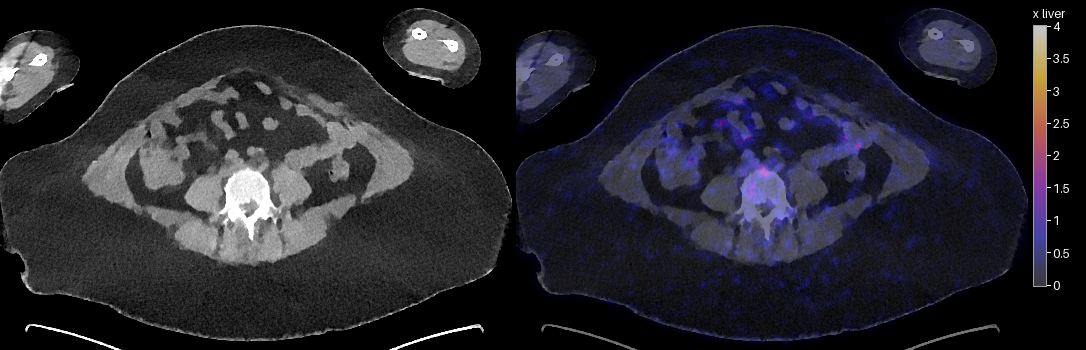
18F-FDG PET/CT, transverse slice; CT on the left, PET fused with CT on the right.
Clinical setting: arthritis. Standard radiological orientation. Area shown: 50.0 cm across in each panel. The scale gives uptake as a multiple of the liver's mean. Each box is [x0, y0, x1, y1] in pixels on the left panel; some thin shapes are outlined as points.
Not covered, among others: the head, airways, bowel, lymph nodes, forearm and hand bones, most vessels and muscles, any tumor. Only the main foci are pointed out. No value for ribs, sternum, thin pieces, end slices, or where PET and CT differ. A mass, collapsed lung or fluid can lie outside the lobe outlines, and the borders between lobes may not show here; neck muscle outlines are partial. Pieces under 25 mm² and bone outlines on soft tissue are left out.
The slice passes through the abdomen.
| Structure | Location | Uptake |
|---|---|---|
| left common iliac artery | [260, 161, 268, 169] | - |
| right common iliac artery | [231, 158, 242, 165] | - |
| left common iliac vein | [234, 164, 251, 168] | - |
| right common iliac vein | [218, 166, 231, 177] | - |
| left deep back muscles | [257, 216, 323, 259] | mean uptake 0.2 times the liver's |
| right deep back muscles | [177, 224, 247, 260] | mean uptake 0.2 times the liver's |
| left psoas | [272, 167, 308, 205] | mean uptake 0.1 times the liver's |
| right psoas | [188, 175, 222, 209] | mean uptake 0.2 times the liver's |
| vertebra | outline 247,171 263,177 272,204 289,214 289,217 279,217 275,222 271,216 258,217 252,225 252,242 240,217 234,221 229,217 225,225 213,219 226,204 230,179 238,172 | mean uptake 0.6 times the liver's |